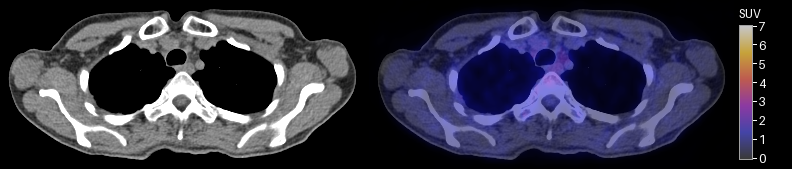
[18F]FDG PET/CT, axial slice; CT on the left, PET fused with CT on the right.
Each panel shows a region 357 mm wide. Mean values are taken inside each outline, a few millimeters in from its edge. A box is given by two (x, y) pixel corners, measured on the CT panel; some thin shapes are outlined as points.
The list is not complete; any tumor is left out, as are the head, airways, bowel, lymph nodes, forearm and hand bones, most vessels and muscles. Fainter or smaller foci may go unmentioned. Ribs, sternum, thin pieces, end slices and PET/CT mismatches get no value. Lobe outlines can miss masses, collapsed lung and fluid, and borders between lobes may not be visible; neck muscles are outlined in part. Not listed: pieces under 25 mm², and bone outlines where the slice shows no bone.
Thoracic level.
[{"structure": "left upper lobe", "location": "(193, 42)-(275, 112)", "uptake": "SUVmean 0.4"}, {"structure": "right upper lobe", "location": "(88, 45)-(174, 113)", "uptake": "SUVmean 0.7"}, {"structure": "left deep back muscles", "location": "(185, 119)-(214, 139)", "uptake": "SUVmean 0.8"}, {"structure": "right deep back muscles", "location": "(145, 117)-(175, 138)", "uptake": "SUVmean 0.7"}, {"structure": "left clavicle", "location": "(184, 17)-(217, 35)", "uptake": "SUVmean 0.7"}, {"structure": "right clavicle", "location": "(138, 17)-(167, 39)", "uptake": "SUVmean 0.9"}, {"structure": "left scapula", "location": "outline (312, 82) (323, 84) (323, 88) (307, 97) (301, 111) (285, 127) (282, 143) (270, 145) (273, 132) (267, 128) (256, 131) (239, 145) (250, 130) (262, 124) (265, 126) (266, 122) (274, 125) (292, 110) (302, 88)", "uptake": "SUVmean 0.8"}, {"structure": "right scapula", "location": "outline (44, 89) (55, 90) (73, 118) (86, 126) (101, 125) (114, 131) (124, 143) (108, 131) (92, 130) (86, 134) (90, 145) (80, 144) (74, 127) (57, 102) (40, 94)"}, {"structure": "vertebrae (parts of two levels)", "location": "(167, 73)-(198, 95) and (147, 96)-(180, 119) and outline (188, 96) (194, 96) (195, 101) (207, 109) (214, 119) (207, 122) (194, 110) (182, 115) (192, 102) (192, 99) and (178, 130)-(181, 138)", "uptake": "SUVmean 1.7"}, {"structure": "right ribs", "location": "(110, 37)-(129, 55) and (81, 71)-(87, 90) and (143, 90)-(166, 115) and (85, 103)-(97, 115) and (105, 111)-(138, 124)"}, {"structure": "left ribs", "location": "(227, 39)-(249, 50) and (275, 65)-(283, 85) and outline (199, 90) (203, 97) (216, 108) (226, 109) (247, 117) (246, 121) (224, 118) (220, 114) (215, 115) (197, 98) and (264, 100)-(277, 116)"}]